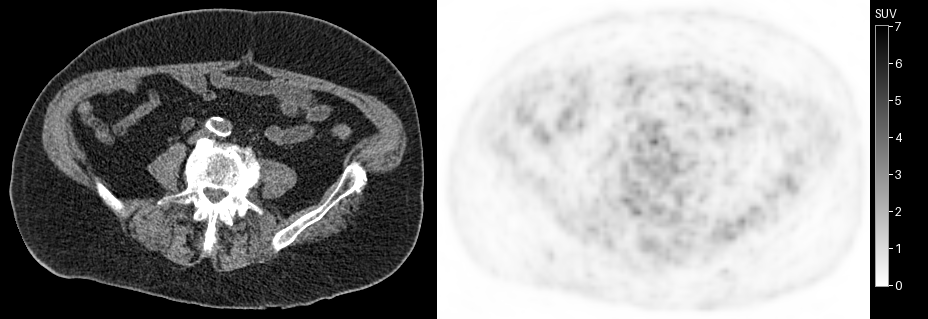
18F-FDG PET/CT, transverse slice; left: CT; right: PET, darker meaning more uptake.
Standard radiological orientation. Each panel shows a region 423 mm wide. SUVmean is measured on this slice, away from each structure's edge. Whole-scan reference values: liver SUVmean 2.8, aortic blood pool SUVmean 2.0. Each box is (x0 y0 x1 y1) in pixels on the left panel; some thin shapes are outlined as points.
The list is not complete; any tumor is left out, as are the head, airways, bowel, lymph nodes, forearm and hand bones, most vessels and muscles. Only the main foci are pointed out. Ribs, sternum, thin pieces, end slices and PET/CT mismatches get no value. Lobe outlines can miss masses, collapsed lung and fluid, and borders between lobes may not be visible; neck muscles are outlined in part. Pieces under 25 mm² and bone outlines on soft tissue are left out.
Level of the iliac crests.
Left common iliac artery: (221 123 228 132). The right common iliac artery is at (203 117 220 130). Right common iliac vein at (189 133 200 144). Left paraspinal muscles, (218 217 268 267), mean SUV 1.1. The right paraspinal muscles are at (135 208 200 261), mean SUV 0.9. The left gluteus medius is at (298 196 360 243), mean SUV 0.7. Left psoas muscle (261 160 293 196): mean SUV 0.7. Right psoas muscle, (154 145 185 189), mean SUV 0.9. Left iliac bone, outline 354,160 365,171 364,186 340,199 322,218 304,227 287,246 274,252 272,239 275,234 319,208 334,192 346,167, mean SUV 1.5. The right iliac bone is at outline 95,177 110,191 112,196 122,203 125,215 121,215 104,201 95,186. The vertebrae (parts of two levels) are at outline 200,139 211,140 217,148 236,147 233,150 246,167 252,162 244,152 248,148 257,163 256,179 243,196 260,212 249,207 240,215 237,210 231,213 227,206 221,207 214,220 210,249 204,249 209,226 205,206 195,206 193,201 160,202 164,197 188,189 186,165 and (195 207 205 219) and (220 208 231 224), mean SUV 1.7.